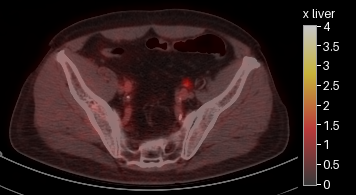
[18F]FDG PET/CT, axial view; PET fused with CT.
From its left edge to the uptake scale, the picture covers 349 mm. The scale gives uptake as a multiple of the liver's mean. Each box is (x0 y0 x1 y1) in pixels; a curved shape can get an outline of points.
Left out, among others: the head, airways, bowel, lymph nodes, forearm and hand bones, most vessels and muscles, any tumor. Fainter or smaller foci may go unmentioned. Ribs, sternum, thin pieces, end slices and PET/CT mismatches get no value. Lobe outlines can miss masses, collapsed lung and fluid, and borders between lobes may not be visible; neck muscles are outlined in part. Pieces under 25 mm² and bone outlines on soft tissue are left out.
Pelvic level.
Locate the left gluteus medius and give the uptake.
At (208 77 269 142); about 0.4 x liver.
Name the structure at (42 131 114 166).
Right gluteus maximus, about 0.3 x liver.
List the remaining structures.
Left gluteus minimus: outline 252,71 256,72 257,78 250,92 235,109 223,115 223,111 241,92 247,76
Right gluteus medius: (36 68 95 137); about 0.4 x liver
Right iliopsoas muscle: (71 55 116 99); about 0.4 x liver
Right iliac vein: (124 83 130 91)
Left iliac bone: outline 245,57 255,59 258,66 248,73 236,99 218,114 192,156 184,158 186,140 196,120 195,112 230,85 240,71; about 0.4 x liver
Left iliac vein: (179 89 188 99)
Sacrum: outline 113,113 119,120 125,146 133,152 147,141 166,139 174,134 181,128 186,116 193,113 194,117 184,142 183,156 160,166 127,164 118,156; about 0.3 x liver
Right gluteus minimus: outline 53,63 59,66 65,83 83,110 84,116 73,110 61,94 51,69
Right iliac artery: (118 83 123 92)
Right iliac bone: outline 60,51 74,65 85,85 110,108 116,134 114,154 109,152 86,111 72,95 64,70 56,59 56,54; about 0.5 x liver
Left iliopsoas muscle: (196 60 241 102); about 0.3 x liver
Left gluteus maximus: (188 138 253 168); about 0.3 x liver
Left iliac artery: (189 92 192 97)